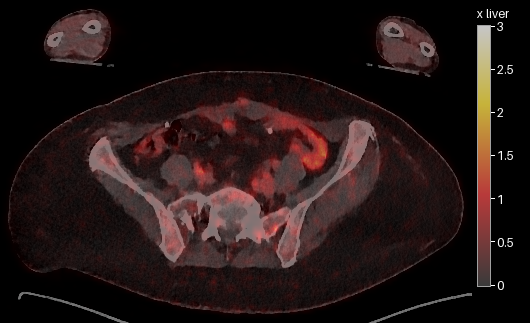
[18F]FDG PET/CT, transverse slice; fused image.
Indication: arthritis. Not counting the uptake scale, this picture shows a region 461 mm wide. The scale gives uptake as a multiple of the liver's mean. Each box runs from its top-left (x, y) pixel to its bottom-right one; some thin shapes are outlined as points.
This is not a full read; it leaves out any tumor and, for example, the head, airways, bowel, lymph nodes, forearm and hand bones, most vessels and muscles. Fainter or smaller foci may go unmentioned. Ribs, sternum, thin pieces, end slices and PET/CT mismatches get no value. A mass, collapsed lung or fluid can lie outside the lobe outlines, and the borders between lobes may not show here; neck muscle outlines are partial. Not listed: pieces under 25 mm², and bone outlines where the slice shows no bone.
Pelvic level.
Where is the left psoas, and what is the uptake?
At (273, 157) to (303, 188); mean uptake 0.2 times the liver's.
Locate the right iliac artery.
At (194, 165) to (201, 173).
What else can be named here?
Sacrum: (234, 201) to (291, 241) and (166, 195) to (201, 233) and (202, 217) to (228, 240); mean uptake 0.3 times the liver's
Right ilium: outline (105, 133) (125, 174) (158, 199) (175, 221) (184, 242) (184, 249) (175, 263) (171, 263) (160, 249) (162, 230) (154, 207) (132, 187) (104, 170) (89, 167) (89, 148); mean uptake 0.4 times the liver's
Left ilium: outline (352, 119) (363, 119) (371, 125) (362, 155) (353, 169) (308, 205) (300, 225) (296, 261) (285, 269) (281, 266) (277, 248) (292, 210) (316, 195) (334, 177) (348, 146) (348, 124); mean uptake 0.4 times the liver's
Left deep back muscles: (234, 243) to (275, 267); mean uptake 0.2 times the liver's
Left gluteus maximus: (308, 240) to (318, 249)
Vertebra: (196, 188) to (254, 219); mean uptake 0.5 times the liver's
Right iliac vein: (194, 173) to (206, 184)
Right iliacus: (131, 176) to (170, 199)
Right psoas: (162, 156) to (193, 187); mean uptake 0.2 times the liver's
Left gluteus medius: outline (371, 151) (377, 156) (378, 164) (369, 192) (318, 238) (305, 241) (302, 233) (314, 203) (353, 173); mean uptake 0.2 times the liver's
Right deep back muscles: (184, 240) to (223, 265); mean uptake 0.2 times the liver's
Left iliacus: outline (342, 148) (343, 156) (335, 173) (312, 193) (294, 201) (294, 194) (329, 169)
Left iliac vein: (253, 177) to (275, 195)
Right gluteus medius: outline (100, 174) (126, 186) (152, 209) (158, 223) (158, 236) (153, 238) (139, 220) (107, 192) (100, 184); mean uptake 0.1 times the liver's